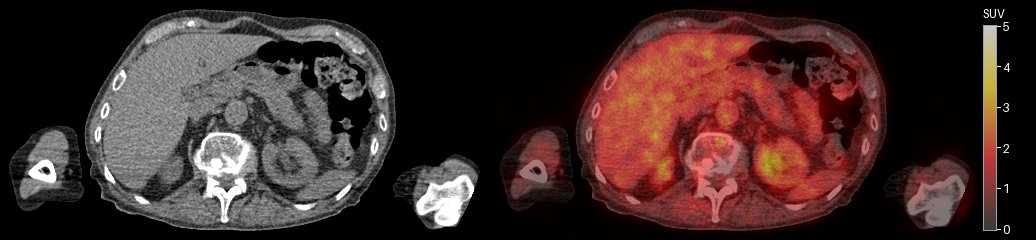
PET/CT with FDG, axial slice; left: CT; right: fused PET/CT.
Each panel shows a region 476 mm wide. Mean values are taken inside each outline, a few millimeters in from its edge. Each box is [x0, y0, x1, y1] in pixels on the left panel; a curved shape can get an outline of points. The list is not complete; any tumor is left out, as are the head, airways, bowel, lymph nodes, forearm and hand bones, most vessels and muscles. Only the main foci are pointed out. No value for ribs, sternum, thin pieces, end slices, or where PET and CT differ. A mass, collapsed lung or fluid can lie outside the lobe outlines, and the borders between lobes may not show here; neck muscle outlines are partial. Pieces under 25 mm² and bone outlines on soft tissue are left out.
Abdominal level.
On this slice:
Left adrenal gland: [262, 116, 269, 121]
Left kidney: [262, 136, 316, 186]; SUVmean 2.1, similar to the liver
Right kidney: [159, 156, 182, 183]; SUVmean 2.6, above the liver
Liver: [103, 33, 269, 188]; SUVmean 2.1
Pancreas: outline 230,72 238,73 250,84 272,85 286,92 293,109 301,116 302,126 293,129 283,124 274,115 276,112 269,98 247,87 235,91 230,89 222,83 223,76; SUVmean 1.6, below the liver
Spleen: [299, 170, 353, 200]; SUVmean 1.7, below the liver
Stomach: [234, 61, 298, 91]; SUVmean 1.4, below the liver
Aorta: [223, 99, 247, 124]; SUVmean 2.0, similar to the liver
Inferior vena cava: [188, 96, 215, 118]; SUVmean 1.8, similar to the liver
Portal and splenic vein: [263, 98, 275, 114] and [214, 82, 229, 89]
Left deep back muscles: [231, 195, 290, 223]; SUVmean 0.9
Right deep back muscles: [159, 195, 218, 220]; SUVmean 1.2
Right psoas: [194, 167, 198, 177]
Left humerus: [417, 176, 473, 213]; SUVmean 0.3
Right humerus: [29, 159, 55, 182]; SUVmean 0.5
Vertebrae (parts of two levels): [196, 132, 247, 174] and [203, 178, 216, 197] and [236, 178, 246, 191] and outline 236,185 241,191 230,199 226,210 227,220 222,221 220,220 222,204 220,199 213,194 214,187 219,187 227,193; SUVmean 1.6
Right ribs: [113, 70, 125, 89] and [102, 102, 109, 117] and [96, 127, 99, 140] and [105, 165, 113, 181] and [136, 196, 147, 203]
Left ribs: [379, 115, 386, 129] and [371, 138, 376, 152] and [337, 184, 350, 198] and [296, 204, 313, 209]